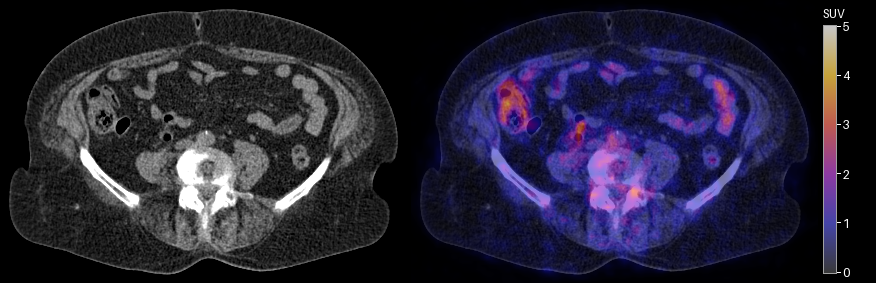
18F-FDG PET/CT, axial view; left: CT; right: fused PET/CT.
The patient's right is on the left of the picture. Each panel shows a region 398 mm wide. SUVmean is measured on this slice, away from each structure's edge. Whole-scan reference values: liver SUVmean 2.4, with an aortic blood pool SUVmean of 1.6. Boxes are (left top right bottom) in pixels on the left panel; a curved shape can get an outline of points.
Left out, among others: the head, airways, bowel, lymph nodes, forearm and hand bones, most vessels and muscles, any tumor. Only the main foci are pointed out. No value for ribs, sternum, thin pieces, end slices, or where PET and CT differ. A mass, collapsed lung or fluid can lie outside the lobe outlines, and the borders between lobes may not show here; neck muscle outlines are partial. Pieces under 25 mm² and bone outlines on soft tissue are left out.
Lower abdomen, at the iliac crests.
The left common iliac artery is at (207 134 214 144). Right common iliac artery at (198 136 203 141). Left deep back muscles (212 207 271 249): SUVmean 0.9. Right deep back muscles (141 204 199 247): SUVmean 0.8. Left gluteus medius: (300 191 319 209). Right gluteus medius outline 83,174 88,174 114,194 122,202 123,209 109,206 90,192 81,180: SUVmean 0.9. The left psoas is at (235 142 266 186), SUVmean 0.9. Right psoas, (138 150 169 183), SUVmean 1.2. Left ilium outline 328,156 330,162 326,171 309,191 283,211 274,211 276,202 298,189: SUVmean 1.0. Right ilium outline 81,147 108,178 137,196 135,208 125,205 85,168 79,157: SUVmean 1.2. Vertebrae (parts of two levels), (176 152 203 182) and outline 225,173 230,175 226,183 228,186 236,192 250,193 252,197 237,197 233,205 224,198 216,197 222,186 213,181 and (179 187 197 206) and (185 195 201 211) and (211 199 227 212), SUVmean 2.1.